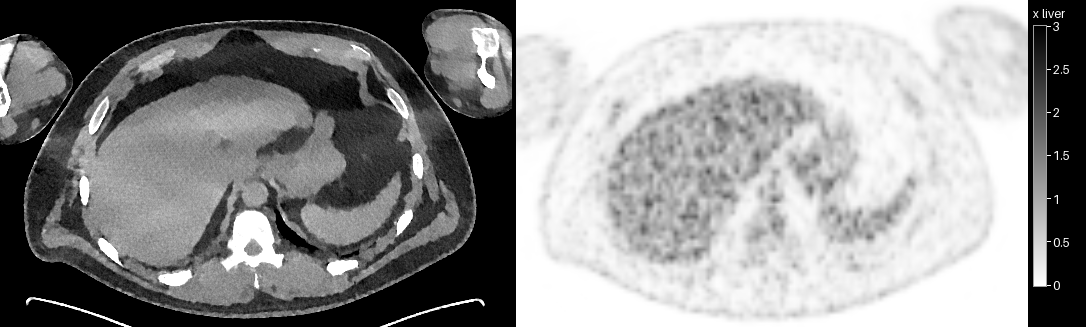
[18F]FDG PET/CT, axial slice; left: CT; right: PET, darker meaning more uptake.
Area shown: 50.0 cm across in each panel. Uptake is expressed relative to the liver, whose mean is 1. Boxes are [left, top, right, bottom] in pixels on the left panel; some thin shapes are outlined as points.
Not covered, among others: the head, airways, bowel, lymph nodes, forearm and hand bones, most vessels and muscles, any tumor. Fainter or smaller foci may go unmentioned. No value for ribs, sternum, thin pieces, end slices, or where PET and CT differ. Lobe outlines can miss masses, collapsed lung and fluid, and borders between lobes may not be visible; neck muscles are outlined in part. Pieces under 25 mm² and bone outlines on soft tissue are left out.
Abdominal level.
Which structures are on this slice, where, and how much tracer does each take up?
| Structure | Location | Uptake |
|---|---|---|
| liver | [89, 73, 311, 266] | here 1.0 times the whole liver's mean |
| left lower lobe | [276, 216, 306, 244] | - |
| spleen | [301, 171, 401, 246] | mean uptake 0.9 times the liver's |
| stomach | [267, 110, 346, 197] | mean uptake 0.9 times the liver's |
| aorta | [241, 182, 268, 206] | mean uptake 0.8 times the liver's |
| inferior vena cava | [224, 168, 234, 181] | - |
| left deep back muscles | [260, 262, 331, 295] | mean uptake 0.2 times the liver's |
| right deep back muscles | [186, 265, 250, 299] | mean uptake 0.2 times the liver's |
| left humerus | [473, 27, 498, 88] | mean uptake 0.2 times the liver's |
| right humerus | [0, 75, 9, 115] | - |
| vertebra | [222, 211, 281, 269] | mean uptake 0.8 times the liver's |
| right ribs | [89, 97, 108, 133] and [80, 176, 88, 204] and [98, 239, 120, 264] and [158, 271, 194, 284] | - |
| left ribs | [388, 88, 407, 116] and [414, 154, 422, 176] and [397, 209, 411, 233] and [327, 260, 357, 273] | - |